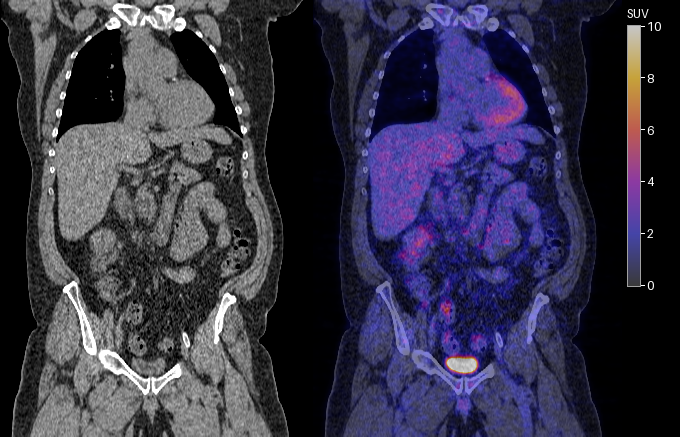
[18F]FDG PET/CT, coronal slice; left: CT; right: fused PET/CT.
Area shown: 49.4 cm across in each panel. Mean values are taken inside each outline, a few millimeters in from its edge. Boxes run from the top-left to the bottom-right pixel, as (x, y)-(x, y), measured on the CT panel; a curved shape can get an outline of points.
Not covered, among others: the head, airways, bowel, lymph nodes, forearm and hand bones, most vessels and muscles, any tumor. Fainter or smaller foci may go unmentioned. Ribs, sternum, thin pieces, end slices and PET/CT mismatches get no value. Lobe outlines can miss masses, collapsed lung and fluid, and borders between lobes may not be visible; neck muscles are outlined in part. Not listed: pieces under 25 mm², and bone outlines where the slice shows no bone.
The plane lies in the middle of the trunk.
Urinary bladder, (131, 358)-(164, 374), peak above SUV 10, the top of the scale. The right kidney is at (90, 229)-(114, 250), SUVmean 3.3. Liver, (54, 124)-(204, 239), SUVmean 2.7. Left lower lobe: (235, 131)-(241, 136). Right lower lobe, (57, 111)-(121, 140), SUVmean 0.5. The right middle lobe is at (63, 79)-(123, 113), SUVmean 0.6. Left upper lobe, outline (176, 32) (191, 32) (213, 54) (227, 86) (229, 102) (234, 109) (238, 130) (233, 130) (222, 123) (215, 123) (216, 105) (214, 99) (204, 86) (192, 78) (183, 67) (171, 42) (171, 36), SUVmean 0.6. The right upper lobe is at (66, 30)-(123, 93), SUVmean 0.7. The pancreas is at (169, 161)-(201, 185) and (136, 184)-(150, 215), SUVmean 2.2. The stomach is at (181, 137)-(211, 164), SUVmean 2.8. Myocardium, outline (174, 79) (189, 79) (203, 86) (215, 105) (214, 112) (207, 121) (196, 127) (184, 128) (167, 127) (161, 123) (158, 115) (159, 109) (168, 120) (173, 122) (195, 122) (203, 118) (208, 110) (206, 99) (192, 85) (169, 87) (168, 84), SUVmean 3.2. The right atrium is at (126, 84)-(152, 121), SUVmean 2.0. The left ventricle is at (157, 86)-(207, 121), SUVmean 3.0. The aorta is at (130, 34)-(163, 95), SUVmean 2.0. Left external iliac artery at (182, 332)-(189, 346). The right iliac artery is at (116, 317)-(122, 329). Left external iliac or femoral vein at (181, 343)-(189, 359). Right external iliac vein at (115, 330)-(122, 348). Inferior vena cava (123, 113)-(148, 132) and (129, 210)-(132, 220): SUVmean 2.0. The portal and splenic vein is at (119, 165)-(139, 173) and (168, 174)-(175, 181). Pulmonary artery (155, 51)-(175, 76): SUVmean 2.0. Left gluteus medius at (235, 313)-(238, 318). Right gluteus medius (46, 300)-(67, 352): SUVmean 1.4. Left gluteus minimus, (222, 313)-(234, 338), SUVmean 1.1. Right gluteus minimus, (68, 302)-(79, 346), SUVmean 1.1. The left iliopsoas is at (191, 302)-(224, 382), SUVmean 1.1. The right iliopsoas is at (80, 302)-(111, 348) and (73, 369)-(90, 395), SUVmean 1.2. The left pubic bone is at (152, 364)-(180, 393), SUVmean 2.0. Left ilium outline (225, 293) (234, 296) (234, 301) (229, 304) (223, 313) (221, 329) (215, 342) (219, 306): SUVmean 1.4. The right acetabulum and pubic bone are at outline (104, 349) (117, 354) (132, 371) (140, 377) (148, 379) (148, 391) (143, 393) (139, 386) (132, 382) (126, 374) (122, 372) (116, 374) (109, 368) (104, 367) (99, 357) (99, 353), SUVmean 1.5. Right ilium outline (71, 281) (76, 283) (76, 295) (95, 343) (95, 353) (89, 353) (85, 350) (77, 309) (68, 294) (63, 292) (63, 287): SUVmean 1.5. Left clavicle, (155, 6)-(173, 22), SUVmean 1.8. Right clavicle, (113, 4)-(139, 25), SUVmean 1.8. The sternum is at (140, 17)-(158, 27). Right ribs at (106, 19)-(119, 29) and (85, 36)-(90, 42) and (71, 53)-(76, 57) and (65, 71)-(70, 78) and (60, 92)-(64, 98) and (56, 109)-(61, 117) and (52, 129)-(56, 136) and (49, 150)-(53, 155) and (51, 167)-(53, 172) and (49, 188)-(52, 192). The left ribs are at (176, 19)-(184, 29) and (196, 32)-(201, 37) and (209, 45)-(215, 52) and (219, 64)-(224, 72) and (229, 88)-(232, 95) and (235, 107)-(240, 113) and (241, 126)-(246, 134) and (243, 152)-(246, 158) and (243, 171)-(246, 177).
Increased uptake in or close to the right kidney lies at (98, 249)-(103, 256), (102, 238)-(109, 247) and (106, 225)-(111, 232); brightest of these: peak SUV 5.2 in this picture.
There is also increased uptake at (127, 302)-(136, 314) (peak SUV 6.5 in this picture), outside the named organs. Uptake is also increased at (87, 253)-(90, 256), (192, 240)-(195, 243) and (174, 227)-(176, 230) (highest among them: peak SUV 4.8 in this picture).